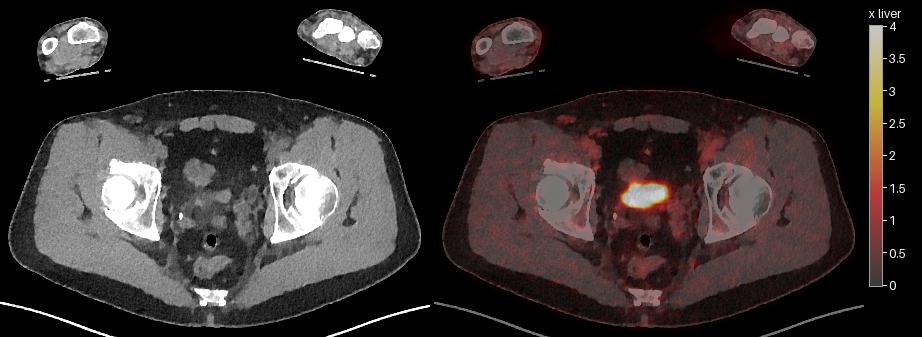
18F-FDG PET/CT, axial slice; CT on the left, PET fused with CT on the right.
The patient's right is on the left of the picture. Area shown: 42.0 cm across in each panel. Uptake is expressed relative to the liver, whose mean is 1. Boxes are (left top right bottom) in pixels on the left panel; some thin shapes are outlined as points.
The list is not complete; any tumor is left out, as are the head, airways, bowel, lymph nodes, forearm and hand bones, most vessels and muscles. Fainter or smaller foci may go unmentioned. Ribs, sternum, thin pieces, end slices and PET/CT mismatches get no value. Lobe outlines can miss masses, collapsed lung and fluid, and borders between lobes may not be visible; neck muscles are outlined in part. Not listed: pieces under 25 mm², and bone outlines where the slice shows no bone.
The slice passes through the pelvis.
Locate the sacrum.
At (196 290 225 304).
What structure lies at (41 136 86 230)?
Right gluteus medius, mean uptake 0.3 times the liver's.
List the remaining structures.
Left external iliac or femoral artery: (279 137 289 147)
Left gluteus minimus: (330 157 354 226); mean uptake 0.3 times the liver's
Left femur: (294 172 339 220); mean uptake 0.1 times the liver's
Left gluteus medius: (339 144 389 237); mean uptake 0.3 times the liver's
Right external iliac or femoral artery: (147 136 157 146)
Right external iliac or femoral vein: (155 144 167 158)
Left external iliac or femoral vein: (268 144 281 158)
Right gluteus maximus: outline 41,201 46,202 71,230 88,236 118,239 154,261 183,285 187,293 186,303 170,303 120,278 73,266 48,255 38,237; mean uptake 0.3 times the liver's
Left gluteus maximus: outline 389,211 392,217 391,246 377,260 305,281 258,303 242,303 242,290 262,268 313,245 351,238; mean uptake 0.3 times the liver's
Right ilium and acetabulum: (105 161 161 241); mean uptake 0.2 times the liver's
Right gluteus minimus: outline 87,148 90,150 92,190 107,223 91,213 79,192 79,167; mean uptake 0.3 times the liver's
Left iliopsoas: (284 128 329 161); mean uptake 0.4 times the liver's
Right femur: (99 175 136 211); mean uptake 0.1 times the liver's
Urinary bladder: (190 189 233 206); peak above 4 times the liver's mean, the top of the scale
Right iliopsoas: (102 125 152 161); mean uptake 0.3 times the liver's
Left hip bone around the acetabulum: (268 163 322 243); mean uptake 0.2 times the liver's